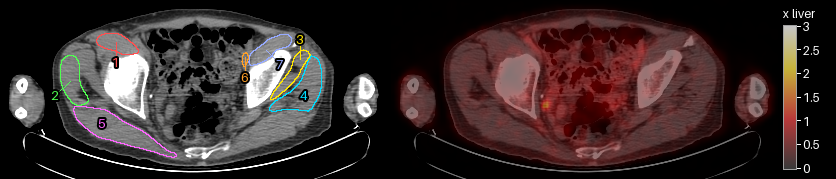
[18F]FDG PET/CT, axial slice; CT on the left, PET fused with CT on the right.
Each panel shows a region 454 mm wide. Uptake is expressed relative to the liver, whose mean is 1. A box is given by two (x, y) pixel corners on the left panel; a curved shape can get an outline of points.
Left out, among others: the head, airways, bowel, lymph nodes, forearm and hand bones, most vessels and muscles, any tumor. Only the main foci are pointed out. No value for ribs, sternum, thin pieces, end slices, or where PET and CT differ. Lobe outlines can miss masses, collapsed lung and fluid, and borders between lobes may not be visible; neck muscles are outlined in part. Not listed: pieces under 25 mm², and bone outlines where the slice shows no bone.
Pelvic level.
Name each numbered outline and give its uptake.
1: right iliopsoas, mean uptake 0.3 times the liver's
2: right gluteus medius, mean uptake 0.3 times the liver's
3: left gluteus minimus, mean uptake 0.3 times the liver's
4: left gluteus medius, mean uptake 0.3 times the liver's
5: right gluteus maximus, mean uptake 0.3 times the liver's
6: left external iliac vein
7: left iliopsoas, mean uptake 0.3 times the liver's
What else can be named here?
Left external iliac artery: (246, 46)-(251, 53)
Right external iliac or femoral artery: (133, 37)-(140, 45)
Right external iliac or femoral vein: (140, 45)-(148, 56)
Left gluteus maximus: (233, 110)-(309, 152); mean uptake 0.3 times the liver's
Right gluteus minimus: (85, 55)-(109, 99); mean uptake 0.3 times the liver's
Left ilium: (247, 51)-(289, 107) and (294, 37)-(302, 45); mean uptake 0.4 times the liver's
Right ilium and acetabulum: (105, 54)-(147, 118); mean uptake 0.4 times the liver's
Coccyx or lowest sacrum: (185, 143)-(228, 158)
Right femur: (109, 68)-(132, 87)